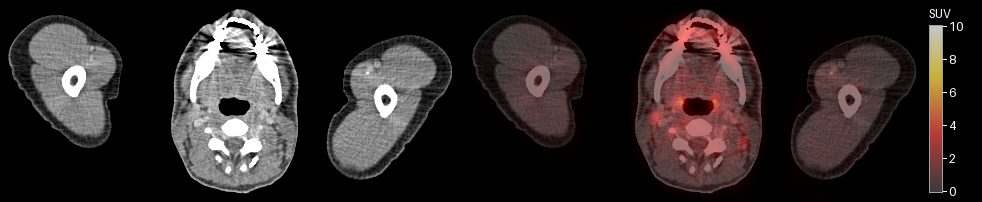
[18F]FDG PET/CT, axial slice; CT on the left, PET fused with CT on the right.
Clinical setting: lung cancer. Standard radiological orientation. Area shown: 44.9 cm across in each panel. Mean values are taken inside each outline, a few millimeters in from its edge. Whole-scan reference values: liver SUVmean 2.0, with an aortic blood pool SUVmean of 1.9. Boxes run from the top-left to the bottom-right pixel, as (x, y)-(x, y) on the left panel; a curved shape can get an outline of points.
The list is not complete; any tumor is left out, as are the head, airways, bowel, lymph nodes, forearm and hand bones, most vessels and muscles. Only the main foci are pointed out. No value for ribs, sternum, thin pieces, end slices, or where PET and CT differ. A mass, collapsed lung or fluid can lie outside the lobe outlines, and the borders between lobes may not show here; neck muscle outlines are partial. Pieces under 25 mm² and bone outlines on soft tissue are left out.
Level of the upper cervical spine.
Left humerus, (375, 84)-(396, 117), SUVmean 0.8. The right humerus is at (62, 65)-(85, 97), SUVmean 0.8. Cervical vertebrae (parts of two levels) at (223, 119)-(247, 134) and (209, 139)-(217, 149) and (214, 141)-(228, 154) and (246, 141)-(261, 150) and (242, 142)-(256, 155) and (240, 164)-(245, 169).
Focal uptake at the level of the upper neck, right of the midline, in front of the spine, at (210, 94)-(220, 108): peak SUV 5.2 in this picture. Focal uptake at the level of the upper neck, left of the midline, in front of the spine, at (247, 95)-(255, 111): peak SUV 4.9 in this picture. A focus of increased uptake lies at the level of the upper neck, over 4 cm in front of the spine, at (213, 25)-(241, 46); peak SUV 4.0 in this picture. There is a focus of increased uptake at the level of the upper neck, far right of the midline (peak SUV 4.0 in this picture), at (188, 113)-(195, 122). There is a focus of increased uptake at the level of the upper neck, far left of the midline (peak SUV 3.6 in this picture), at (277, 140)-(281, 145). There is a focus of increased uptake at the level of the upper neck, over 4 cm in front of the spine (peak SUV 3.5 in this picture), at (248, 26)-(264, 52).